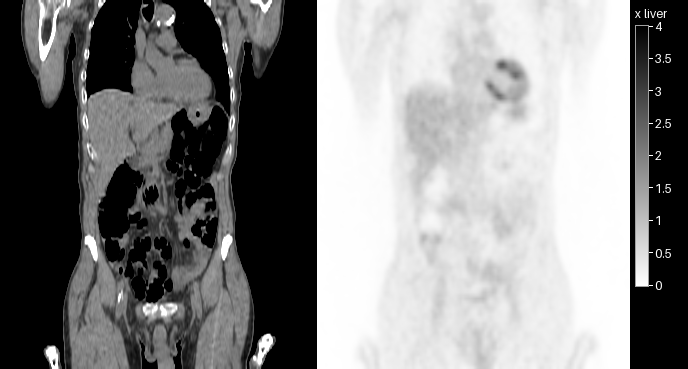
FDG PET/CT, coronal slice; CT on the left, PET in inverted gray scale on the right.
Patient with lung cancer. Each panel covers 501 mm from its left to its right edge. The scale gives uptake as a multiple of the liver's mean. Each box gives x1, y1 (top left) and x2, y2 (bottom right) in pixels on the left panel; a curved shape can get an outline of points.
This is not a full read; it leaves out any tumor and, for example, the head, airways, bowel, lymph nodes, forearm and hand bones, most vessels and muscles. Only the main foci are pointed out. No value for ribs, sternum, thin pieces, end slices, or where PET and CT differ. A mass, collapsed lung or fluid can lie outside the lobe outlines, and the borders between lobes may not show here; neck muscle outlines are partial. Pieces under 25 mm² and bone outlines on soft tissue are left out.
The plane lies in the middle of the trunk.
Outlined structures:
Liver: x1=88 y1=88 x2=181 y2=196; here 1.0 times the whole liver's mean
Left lower lobe: x1=225 y1=103 x2=229 y2=112
Right lower lobe: x1=103 y1=84 x2=125 y2=90 and x1=88 y1=91 x2=93 y2=93 and x1=97 y1=88 x2=101 y2=90
Right middle lobe: x1=86 y1=50 x2=134 y2=90; mean uptake 0.2 times the liver's
Left upper lobe: x1=165 y1=0 x2=229 y2=102; mean uptake 0.2 times the liver's
Right upper lobe: x1=89 y1=0 x2=141 y2=55; mean uptake 0.2 times the liver's
Pancreas: x1=139 y1=128 x2=172 y2=165; mean uptake 0.6 times the liver's
Stomach: x1=186 y1=103 x2=211 y2=124; mean uptake 0.9 times the liver's
Myocardium: outline 179,59 194,59 194,62 209,75 212,90 209,96 206,99 202,99 201,102 179,102 178,99 173,99 167,93 165,81 171,84 176,93 182,94 183,97 202,97 203,94 207,93 208,84 203,75 193,65 177,65; peak uptake 2.5 times the liver's mean
Right atrium: x1=130 y1=59 x2=163 y2=96; mean uptake 0.7 times the liver's
Left ventricle: x1=165 y1=66 x2=207 y2=96; mean uptake 1.1 times the liver's
Right ventricle: x1=156 y1=88 x2=172 y2=99
Aorta: x1=146 y1=47 x2=171 y2=74 and x1=155 y1=6 x2=172 y2=24; mean uptake 0.8 times the liver's
Left external iliac or femoral artery: x1=194 y1=281 x2=201 y2=315
Right external iliac or femoral artery: x1=116 y1=281 x2=123 y2=315
Left femoral vein: x1=191 y1=294 x2=195 y2=312
Right femoral vein: x1=121 y1=294 x2=126 y2=312
Portal and splenic vein: x1=130 y1=125 x2=134 y2=127
Pulmonary artery: x1=154 y1=31 x2=175 y2=49; mean uptake 0.7 times the liver's
Right gluteus medius: x1=74 y1=272 x2=79 y2=284
Right gluteus minimus: x1=86 y1=253 x2=90 y2=274
Left iliopsoas: x1=202 y1=247 x2=219 y2=305; mean uptake 0.3 times the liver's
Right iliopsoas: x1=98 y1=256 x2=115 y2=305; mean uptake 0.4 times the liver's
Left pubic bone near the pubic tubercle: x1=160 y1=303 x2=177 y2=315
Left ilium: x1=222 y1=235 x2=231 y2=259
Right ilium: x1=85 y1=235 x2=96 y2=259
Right pubic bone near the pubic tubercle: x1=143 y1=303 x2=156 y2=315
Left humerus: x1=251 y1=0 x2=271 y2=12
Right humerus: x1=38 y1=0 x2=65 y2=62; mean uptake 0.2 times the liver's
Right scapula: x1=66 y1=0 x2=70 y2=5
Right ribs: x1=99 y1=0 x2=104 y2=8 and x1=89 y1=22 x2=93 y2=30 and x1=85 y1=50 x2=88 y2=58 and x1=82 y1=72 x2=85 y2=80 and x1=82 y1=91 x2=85 y2=102 and x1=83 y1=116 x2=87 y2=130 and x1=87 y1=144 x2=93 y2=158
Left ribs: x1=204 y1=0 x2=210 y2=5 and x1=216 y1=19 x2=220 y2=27 and x1=222 y1=44 x2=226 y2=52 and x1=228 y1=69 x2=232 y2=77 and x1=230 y1=88 x2=233 y2=102 and x1=230 y1=116 x2=234 y2=130 and x1=227 y1=147 x2=231 y2=152